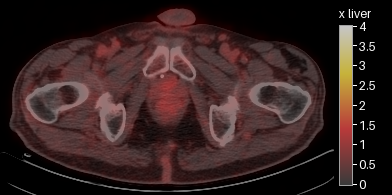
FDG PET/CT, axial slice; PET fused with CT.
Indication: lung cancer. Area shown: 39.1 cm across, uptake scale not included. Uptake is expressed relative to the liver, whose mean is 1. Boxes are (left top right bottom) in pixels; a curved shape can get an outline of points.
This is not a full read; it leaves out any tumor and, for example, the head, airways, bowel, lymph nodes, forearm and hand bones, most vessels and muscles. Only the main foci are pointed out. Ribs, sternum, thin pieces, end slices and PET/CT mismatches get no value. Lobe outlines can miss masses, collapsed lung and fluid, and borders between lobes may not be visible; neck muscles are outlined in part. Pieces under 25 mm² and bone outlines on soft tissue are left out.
Pelvic level.
On this slice:
- Right femoral artery: (98 45 105 53)
- Left gluteus maximus: (181 128 299 170); mean uptake 0.3 times the liver's
- Right gluteus maximus: (35 126 146 166); mean uptake 0.3 times the liver's
- Left iliopsoas: (249 59 270 76); mean uptake 0.3 times the liver's
- Right iliopsoas: (65 55 91 74); mean uptake 0.3 times the liver's
- Left ischium: (209 99 238 146); mean uptake 0.3 times the liver's
- Left pubic bone: (170 44 195 80); mean uptake 0.5 times the liver's
- Right ischium: (98 99 124 141); mean uptake 0.3 times the liver's
- Right pubic bone: (142 45 168 77); mean uptake 0.5 times the liver's
- Left femur: (248 82 310 122) and (234 87 237 94); mean uptake 0.1 times the liver's
- Right femur: (26 81 89 122); mean uptake 0.2 times the liver's